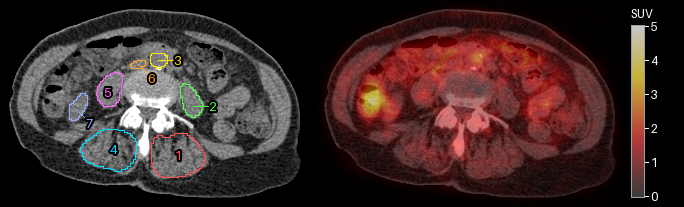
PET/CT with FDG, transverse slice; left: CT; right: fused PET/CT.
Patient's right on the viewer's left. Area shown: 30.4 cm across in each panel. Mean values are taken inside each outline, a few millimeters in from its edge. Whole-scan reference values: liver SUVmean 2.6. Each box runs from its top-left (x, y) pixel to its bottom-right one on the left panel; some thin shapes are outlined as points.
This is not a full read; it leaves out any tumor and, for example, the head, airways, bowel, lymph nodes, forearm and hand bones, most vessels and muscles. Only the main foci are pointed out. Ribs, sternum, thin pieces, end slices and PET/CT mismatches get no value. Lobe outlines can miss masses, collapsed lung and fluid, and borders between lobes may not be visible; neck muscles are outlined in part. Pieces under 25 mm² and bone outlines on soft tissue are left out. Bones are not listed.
Abdominal level.
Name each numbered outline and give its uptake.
1: left deep back muscles, SUVmean about 0.8
2: left psoas, SUVmean about 0.8
3: aorta, SUVmean about 2.3, similar to the liver
4: right deep back muscles, SUVmean about 0.8
5: right psoas, SUVmean about 1.4
6: inferior vena cava
7: right kidney
There is also increased uptake at (53, 98) to (61, 105) (peak SUV 4.2 in this picture).